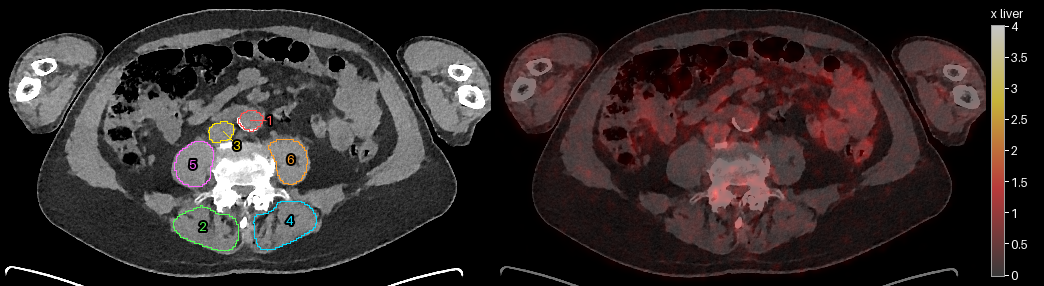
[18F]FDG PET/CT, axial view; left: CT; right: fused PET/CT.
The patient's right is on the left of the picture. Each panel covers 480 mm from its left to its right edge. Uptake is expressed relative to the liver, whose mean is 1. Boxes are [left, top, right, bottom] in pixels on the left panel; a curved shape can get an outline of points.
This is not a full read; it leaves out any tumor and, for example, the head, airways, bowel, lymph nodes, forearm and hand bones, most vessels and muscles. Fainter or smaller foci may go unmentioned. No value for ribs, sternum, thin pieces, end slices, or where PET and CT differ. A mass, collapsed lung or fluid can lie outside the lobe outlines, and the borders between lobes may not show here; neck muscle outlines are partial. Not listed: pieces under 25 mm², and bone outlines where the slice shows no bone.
The slice passes through the abdomen.
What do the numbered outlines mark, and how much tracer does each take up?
1: aorta, mean uptake 0.7 times the liver's
2: right deep back muscles, mean uptake 0.2 times the liver's
3: inferior vena cava, mean uptake 0.8 times the liver's
4: left deep back muscles, mean uptake 0.3 times the liver's
5: right psoas, mean uptake 0.2 times the liver's
6: left psoas, mean uptake 0.2 times the liver's
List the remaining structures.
Vertebrae (parts of two levels): [222, 142, 230, 147] and [194, 154, 289, 210] and [223, 196, 235, 206] and [254, 196, 261, 209] and [240, 221, 244, 226]; mean uptake 0.7 times the liver's